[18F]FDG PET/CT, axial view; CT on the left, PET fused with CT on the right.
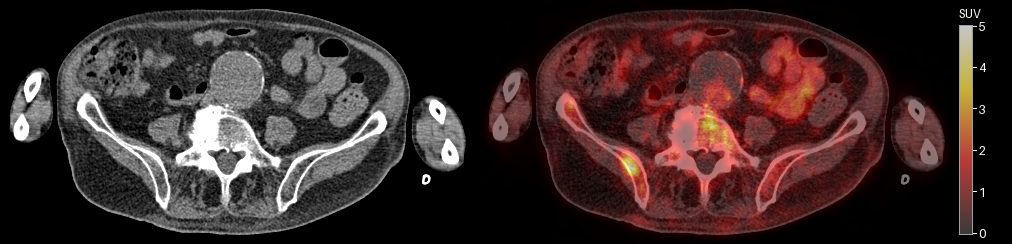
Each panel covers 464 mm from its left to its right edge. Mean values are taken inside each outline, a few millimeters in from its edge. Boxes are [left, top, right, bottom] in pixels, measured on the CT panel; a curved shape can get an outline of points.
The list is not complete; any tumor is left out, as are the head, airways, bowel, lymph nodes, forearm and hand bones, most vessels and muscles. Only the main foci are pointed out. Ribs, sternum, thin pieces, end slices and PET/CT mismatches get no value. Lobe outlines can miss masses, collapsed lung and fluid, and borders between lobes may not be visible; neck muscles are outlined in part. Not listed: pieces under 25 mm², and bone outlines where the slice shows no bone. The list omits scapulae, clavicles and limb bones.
The slice passes through the pelvis.
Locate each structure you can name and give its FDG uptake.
| Structure | Location | Uptake |
|---|---|---|
| aorta | [211, 52, 264, 108] | SUVmean 1.0 |
| inferior vena cava | [203, 95, 210, 102] | - |
| left deep back muscles | [234, 181, 273, 217] | SUVmean 0.6 |
| right deep back muscles | [172, 174, 219, 217] | SUVmean 0.7 |
| left gluteus medius | outline 368,138 373,138 373,148 361,162 308,190 302,190 306,175 320,161 347,151 | SUVmean 0.7 |
| right gluteus medius | outline 92,132 104,135 139,160 148,172 150,187 146,187 130,168 118,162 92,136 | SUVmean 0.7 |
| left psoas | [265, 117, 293, 143] | SUVmean 0.8 |
| right psoas | [149, 115, 181, 142] | SUVmean 0.8 |
| right iliacus | [123, 135, 150, 146] | - |
| left hip bone | outline 377,111 384,114 384,130 345,150 315,160 297,186 296,200 284,211 278,211 278,188 292,161 308,152 345,143 | SUVmean 1.2 |
| right hip bone | outline 85,92 94,98 100,114 118,137 153,152 162,161 170,186 165,210 155,199 154,181 143,161 81,116 77,103 | SUVmean 1.7 outside the focus |
| vertebra | outline 209,106 219,106 244,120 259,145 274,158 274,163 267,165 252,162 250,171 238,173 228,183 225,203 222,202 222,181 211,168 203,168 199,162 183,165 177,160 178,154 194,145 191,135 194,134 197,112 | SUVmean 1.9 |
Focal uptake in the right hip bone, at [148, 161, 155, 171]: peak SUV 4.8 in this picture.